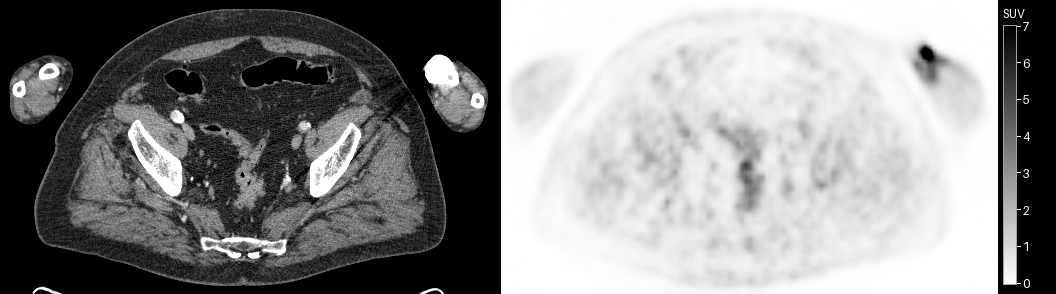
[18F]FDG PET/CT, axial view; CT on the left, PET in inverted gray scale on the right.
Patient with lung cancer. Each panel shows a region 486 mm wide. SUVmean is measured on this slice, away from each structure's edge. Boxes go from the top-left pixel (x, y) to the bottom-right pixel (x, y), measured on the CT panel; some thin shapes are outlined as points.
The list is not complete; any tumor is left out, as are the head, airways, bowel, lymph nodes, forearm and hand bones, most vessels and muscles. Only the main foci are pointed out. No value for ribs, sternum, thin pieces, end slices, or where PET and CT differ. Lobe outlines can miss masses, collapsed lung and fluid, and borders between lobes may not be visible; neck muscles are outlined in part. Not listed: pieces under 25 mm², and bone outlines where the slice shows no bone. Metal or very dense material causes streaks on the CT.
Pelvic level.
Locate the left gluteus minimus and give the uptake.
Outline (373, 126) (381, 134) (372, 156) (347, 182) (339, 185) (343, 173) (362, 148) (365, 130); SUVmean 0.7.
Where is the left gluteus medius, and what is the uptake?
At (326, 132) to (413, 211); SUVmean 1.2.
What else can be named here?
Sacrum: (200, 237) to (285, 257); SUVmean 1.1
Right ilium: (128, 121) to (181, 196); SUVmean 1.6
Left gluteus maximus: (288, 206) to (416, 262); SUVmean 0.7
Left external iliac vein: (291, 133) to (301, 148)
Right gluteus maximus: (71, 201) to (199, 262); SUVmean 0.7
Right external iliac artery: (171, 110) to (182, 122)
Left iliac artery: (299, 121) to (308, 131)
Left ilium: (309, 123) to (359, 196); SUVmean 1.5
Left iliopsoas: (305, 104) to (367, 157); SUVmean 1.1
Right gluteus minimus: outline (109, 126) (121, 130) (131, 152) (159, 189) (146, 185) (126, 168) (106, 139) (105, 130); SUVmean 0.8
Right iliopsoas: (117, 106) to (185, 156); SUVmean 1.1
Right gluteus medius: (80, 140) to (141, 200) and (149, 200) to (162, 206); SUVmean 1.2
Right iliac vein: (182, 123) to (195, 140)
There is also increased uptake at (419, 46) to (433, 63) (peak above SUV 7, the top of the scale), outside the named organs.